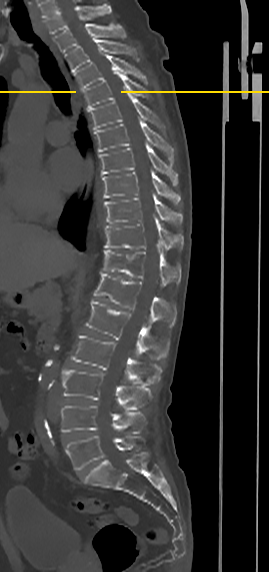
Sagittal CT along the spine; the yellow line, broken over the vertebra, marks the level of the next picture.
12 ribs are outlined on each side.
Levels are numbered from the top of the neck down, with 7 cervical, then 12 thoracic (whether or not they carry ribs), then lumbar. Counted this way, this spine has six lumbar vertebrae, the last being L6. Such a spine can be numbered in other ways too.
The slice is at T5.
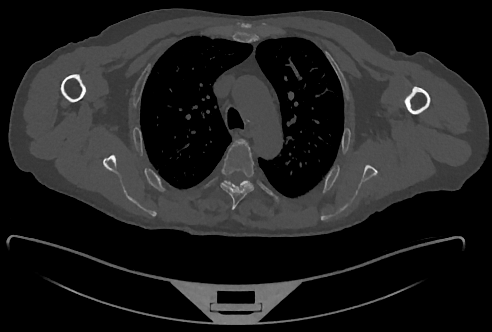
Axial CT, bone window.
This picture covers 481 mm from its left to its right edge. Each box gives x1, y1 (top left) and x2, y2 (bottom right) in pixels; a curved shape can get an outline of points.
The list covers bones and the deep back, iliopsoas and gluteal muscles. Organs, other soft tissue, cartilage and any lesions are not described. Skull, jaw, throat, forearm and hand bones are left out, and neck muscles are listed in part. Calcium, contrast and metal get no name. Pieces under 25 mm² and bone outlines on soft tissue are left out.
Labeled structures:
- T5 vertebra: x1=221 y1=142 x2=254 y2=177 and outline 221,185 229,186 233,191 235,189 241,191 250,186 254,188 241,198 234,210 230,211 232,198 226,191 222,190
- Part of T6: x1=222 y1=181 x2=251 y2=188
- Left 3rd rib: x1=326 y1=53 x2=348 y2=100
- Left 4th rib: x1=341 y1=129 x2=350 y2=154
- Left 5th rib: x1=321 y1=167 x2=337 y2=192
- Left 6th rib: x1=257 y1=180 x2=285 y2=205
- Right 3rd rib: x1=134 y1=67 x2=148 y2=106
- Right 4th rib: x1=134 y1=127 x2=142 y2=155
- Right 5th rib: x1=146 y1=169 x2=165 y2=191
- Sternum: x1=232 y1=22 x2=258 y2=41
- Left humerus: x1=405 y1=86 x2=430 y2=114
- Right humerus: x1=60 y1=74 x2=85 y2=102
- Left scapula: outline 368,165 377,169 377,174 361,185 357,196 343,211 329,219 322,219 322,215 335,214 353,199
- Right scapula: outline 110,155 114,155 114,157 115,158 115,164 117,165 117,171 119,172 119,174 120,175 120,179 122,180 122,182 123,183 123,187 125,188 126,193 128,194 129,196 131,197 132,199 138,204 139,206 142,206 143,208 148,209 149,211 154,211 155,212 154,216 152,216 151,214 147,213 146,211 141,210 140,208 136,207 134,203 130,202 130,201 128,199 127,199 126,195 124,194 123,188 121,187 120,178 116,176 116,175 114,173 112,173 111,171 106,170 106,169 104,168 104,166 103,165 103,160 104,158 109,157
- Left deep back muscles: x1=240 y1=193 x2=271 y2=219
- Right deep back muscles: x1=198 y1=190 x2=230 y2=214